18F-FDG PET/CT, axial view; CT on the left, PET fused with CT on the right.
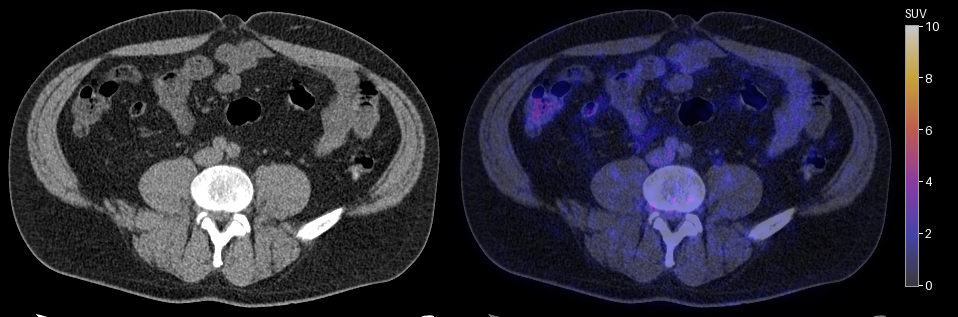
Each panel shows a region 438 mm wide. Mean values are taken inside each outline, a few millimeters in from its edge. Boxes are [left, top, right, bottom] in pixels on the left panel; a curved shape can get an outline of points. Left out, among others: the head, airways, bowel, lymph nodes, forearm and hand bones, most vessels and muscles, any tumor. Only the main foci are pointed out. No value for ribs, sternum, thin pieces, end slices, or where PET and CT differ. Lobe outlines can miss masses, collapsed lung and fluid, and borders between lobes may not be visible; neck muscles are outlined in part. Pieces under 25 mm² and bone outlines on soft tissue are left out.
Level of the iliac crests.
The left common iliac artery is at [226, 143, 239, 158]. Right common iliac artery: [214, 137, 225, 149]. IVC at [195, 148, 219, 164]. Left paraspinal muscles, [226, 230, 297, 283], mean SUV 0.9. Right paraspinal muscles [137, 225, 210, 278]: mean SUV 0.7. The left psoas muscle is at [255, 165, 307, 215], mean SUV 0.9. The right psoas muscle is at [141, 159, 193, 210], mean SUV 1.0. The left iliac bone is at [297, 208, 344, 241], mean SUV 1.1. Vertebrae (parts of two levels) [191, 167, 253, 210] and [197, 213, 205, 221] and [234, 214, 250, 232] and outline 204,219 210,220 220,234 225,233 232,222 239,223 245,231 242,235 232,235 227,243 220,245 222,263 219,266 214,264 215,244 211,234 201,227: mean SUV 1.2.